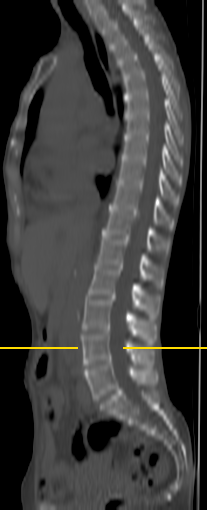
The yellow line on this side view shows where the following axial slice lies.
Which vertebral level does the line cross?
The line runs through the body of L4.
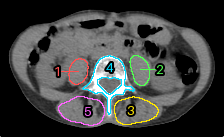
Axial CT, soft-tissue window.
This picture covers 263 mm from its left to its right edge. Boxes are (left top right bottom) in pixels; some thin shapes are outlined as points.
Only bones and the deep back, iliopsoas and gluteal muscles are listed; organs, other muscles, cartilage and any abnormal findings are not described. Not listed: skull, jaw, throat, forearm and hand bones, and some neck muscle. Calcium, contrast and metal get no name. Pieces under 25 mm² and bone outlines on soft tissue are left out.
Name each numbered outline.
1: right psoas
2: left psoas
3: left deep back muscles
4: L4 vertebra
5: right deep back muscles